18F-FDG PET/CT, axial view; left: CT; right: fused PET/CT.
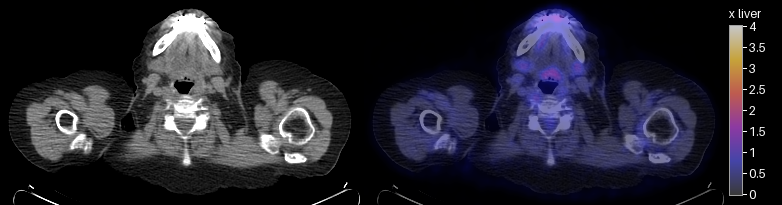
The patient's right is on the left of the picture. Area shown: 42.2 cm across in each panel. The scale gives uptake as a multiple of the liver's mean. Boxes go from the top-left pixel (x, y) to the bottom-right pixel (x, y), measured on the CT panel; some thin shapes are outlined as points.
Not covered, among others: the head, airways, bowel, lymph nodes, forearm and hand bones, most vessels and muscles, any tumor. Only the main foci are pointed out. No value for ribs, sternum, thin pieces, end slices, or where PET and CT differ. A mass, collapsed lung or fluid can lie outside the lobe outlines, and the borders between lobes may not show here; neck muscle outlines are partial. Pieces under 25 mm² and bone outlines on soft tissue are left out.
Level of the middle cervical spine.
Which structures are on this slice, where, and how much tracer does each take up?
The left deep back muscles (part) are at (190, 132) to (211, 153), mean uptake 0.4 times the liver's. Right deep back muscles (part) (156, 130) to (177, 151): mean uptake 0.4 times the liver's. Left clavicle at (262, 135) to (279, 152). Left humerus, (279, 108) to (313, 143), mean uptake 0.1 times the liver's. Right humerus, (55, 109) to (76, 133), mean uptake 0.3 times the liver's. Left scapula: (285, 152) to (304, 161). The right scapula is at (72, 135) to (83, 147). Cervical vertebrae (parts of three levels), (173, 99) to (205, 113) and (166, 102) to (171, 109) and (175, 113) to (194, 117) and outline (206, 114) (207, 114) (208, 118) (205, 123) (205, 126) (203, 128) (201, 128) (200, 129) (195, 129) (191, 132) (187, 132) (185, 134) (185, 136) (186, 137) (185, 139) (184, 139) (182, 137) (184, 135) (182, 133) (179, 133) (174, 129) (168, 129) (164, 126) (164, 124) (165, 123) (165, 116) (166, 115) (168, 116) (172, 116) (173, 117) (172, 121) (175, 125) (175, 127) (180, 132) (182, 133) (188, 132) (195, 124) (196, 122) (196, 118) (201, 115) (205, 115) and (184, 155) to (189, 164), mean uptake 0.5 times the liver's.